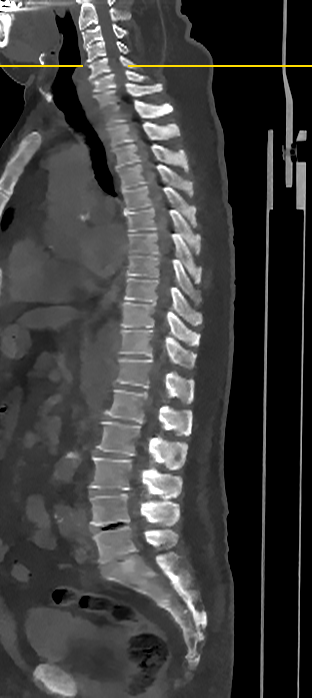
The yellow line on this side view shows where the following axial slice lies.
Level: C5.
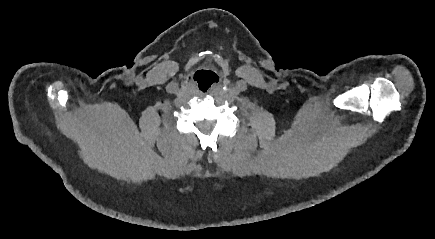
Transverse CT slice, soft-tissue window.
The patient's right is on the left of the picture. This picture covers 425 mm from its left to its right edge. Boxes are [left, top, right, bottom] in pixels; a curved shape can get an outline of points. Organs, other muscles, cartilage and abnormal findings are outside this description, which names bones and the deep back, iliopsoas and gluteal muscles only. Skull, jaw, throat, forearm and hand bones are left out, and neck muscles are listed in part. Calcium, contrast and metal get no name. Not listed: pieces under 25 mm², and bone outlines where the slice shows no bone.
C5 vertebra: [174, 95, 238, 150]. Left clavicle: [328, 85, 368, 110]. Right clavicle: [57, 85, 73, 106]. Left scapula at [369, 79, 403, 133]. Right scapula: [37, 82, 56, 109]. Left deep back muscles (part): [221, 140, 236, 157].